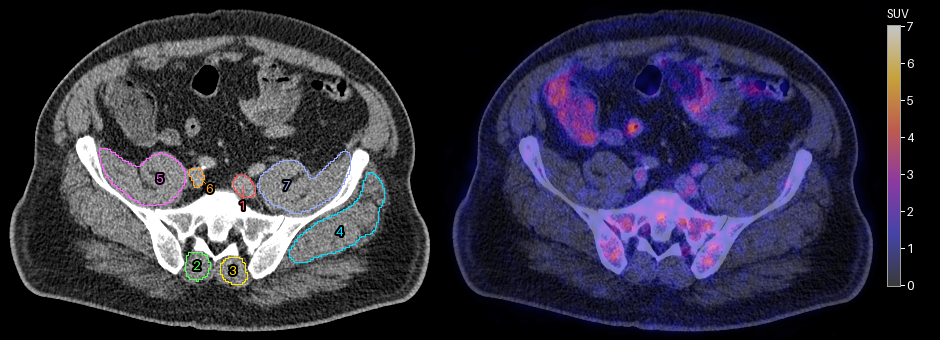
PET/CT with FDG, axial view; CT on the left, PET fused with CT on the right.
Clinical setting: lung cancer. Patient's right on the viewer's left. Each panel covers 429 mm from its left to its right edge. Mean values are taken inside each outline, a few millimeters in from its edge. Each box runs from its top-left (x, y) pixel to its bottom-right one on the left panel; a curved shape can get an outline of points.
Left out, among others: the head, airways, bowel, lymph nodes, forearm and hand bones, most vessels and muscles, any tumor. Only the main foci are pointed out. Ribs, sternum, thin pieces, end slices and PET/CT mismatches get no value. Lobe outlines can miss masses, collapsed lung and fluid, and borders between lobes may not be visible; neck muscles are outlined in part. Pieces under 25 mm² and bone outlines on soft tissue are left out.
The slice passes through the pelvis.
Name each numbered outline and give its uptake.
1: left iliac vein, mean SUV 2.0
2: right paraspinal muscles, mean SUV 1.0
3: left paraspinal muscles, mean SUV 0.9
4: left gluteus medius, mean SUV 0.6
5: right iliopsoas muscle, mean SUV 0.7
6: right iliac vein
7: left iliopsoas muscle, mean SUV 0.7
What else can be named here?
Left iliac artery: (253, 163) to (264, 173)
Right iliac artery: (197, 155) to (215, 168)
Left gluteus maximus: (263, 257) to (362, 299); mean SUV 0.5
Right gluteus maximus: (77, 240) to (162, 291); mean SUV 0.5
Right gluteus medius: (60, 163) to (150, 250); mean SUV 0.5
Left iliac bone: outline (357, 148) (367, 152) (369, 159) (352, 193) (341, 204) (306, 222) (293, 235) (276, 267) (264, 276) (254, 277) (248, 266) (257, 249) (279, 230) (285, 217) (310, 214) (339, 193) (350, 173) (351, 158); mean SUV 1.9
Right iliac bone: outline (85, 135) (93, 138) (105, 179) (142, 208) (156, 209) (156, 217) (178, 241) (184, 262) (176, 273) (160, 264) (145, 223) (121, 199) (97, 184) (83, 164) (77, 153) (77, 140); mean SUV 1.9
Sacrum: (156, 191) to (282, 253) and outline (197, 238) (204, 241) (214, 257) (221, 254) (233, 243) (238, 254) (226, 254) (214, 262) (213, 258) (207, 253) (194, 248); mean SUV 2.2